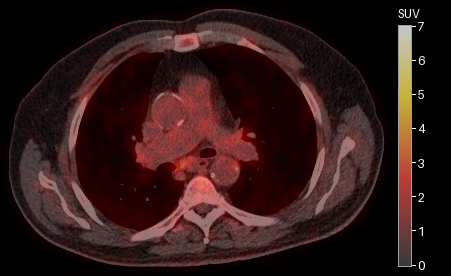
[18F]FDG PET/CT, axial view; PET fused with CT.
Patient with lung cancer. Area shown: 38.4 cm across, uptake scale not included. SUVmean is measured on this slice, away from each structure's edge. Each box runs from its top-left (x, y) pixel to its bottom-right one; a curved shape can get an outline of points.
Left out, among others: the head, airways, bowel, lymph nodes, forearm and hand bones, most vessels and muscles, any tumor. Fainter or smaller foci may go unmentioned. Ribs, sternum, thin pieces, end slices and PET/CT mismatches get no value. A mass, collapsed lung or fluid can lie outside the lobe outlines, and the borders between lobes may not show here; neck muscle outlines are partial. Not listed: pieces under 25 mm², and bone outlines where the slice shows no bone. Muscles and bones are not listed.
The slice passes through the chest.
[{"structure": "left lower lobe", "location": "(229, 158) to (312, 213)", "uptake": "SUVmean 0.7"}, {"structure": "right lower lobe", "location": "(79, 171) to (181, 228)", "uptake": "SUVmean 0.7"}, {"structure": "left upper lobe", "location": "(198, 45) to (315, 164)", "uptake": "SUVmean 0.5"}, {"structure": "right upper lobe", "location": "(76, 54) to (161, 176)", "uptake": "SUVmean 0.6"}, {"structure": "aorta", "location": "(152, 94) to (183, 127) and (210, 155) to (240, 185)", "uptake": "SUVmean 1.4"}, {"structure": "pulmonary artery", "location": "outline (187, 77) (206, 83) (212, 120) (248, 143) (251, 146) (248, 154) (233, 156) (202, 137) (177, 156) (152, 164) (144, 162) (144, 149) (187, 119) (187, 106) (181, 96) (181, 83)", "uptake": "SUVmean 1.6"}]
A focus of increased uptake lies in the chest, right of the midline, at (176, 159) to (189, 168); peak SUV 3.0 in this picture.